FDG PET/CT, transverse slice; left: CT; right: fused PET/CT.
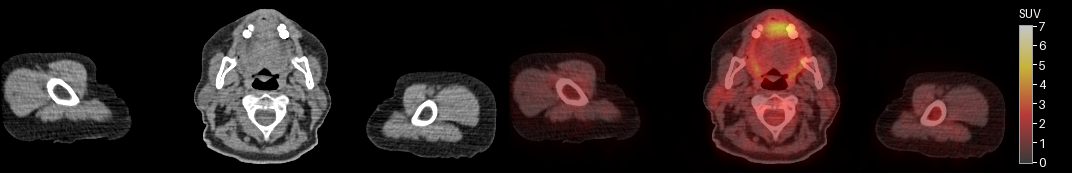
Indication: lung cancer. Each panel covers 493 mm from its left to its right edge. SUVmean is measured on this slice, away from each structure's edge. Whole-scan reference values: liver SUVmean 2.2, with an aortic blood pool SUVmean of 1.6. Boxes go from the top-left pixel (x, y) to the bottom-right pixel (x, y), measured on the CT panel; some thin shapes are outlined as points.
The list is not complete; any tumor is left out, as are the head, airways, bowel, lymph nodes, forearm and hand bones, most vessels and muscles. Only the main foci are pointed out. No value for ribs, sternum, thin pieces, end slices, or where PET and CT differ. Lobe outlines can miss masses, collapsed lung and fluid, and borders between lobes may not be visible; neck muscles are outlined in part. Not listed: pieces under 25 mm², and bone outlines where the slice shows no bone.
Level of the upper cervical spine.
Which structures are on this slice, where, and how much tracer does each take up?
Outlined structures:
- Left humerus: (412, 100) to (437, 125); SUVmean 1.8
- Right humerus: (46, 78) to (77, 105); SUVmean 1.4
- Cervical vertebra: (243, 94) to (288, 139); SUVmean 2.2
A focus of increased uptake lies at the level of the upper neck, over 4 cm in front of the spine, near the midline, at (252, 21) to (287, 38); peak SUV 5.2 in this picture. A focus of increased uptake lies at the level of the upper neck, right of the midline, in front of the spine, at (242, 62) to (252, 75); peak SUV 3.5 in this picture.